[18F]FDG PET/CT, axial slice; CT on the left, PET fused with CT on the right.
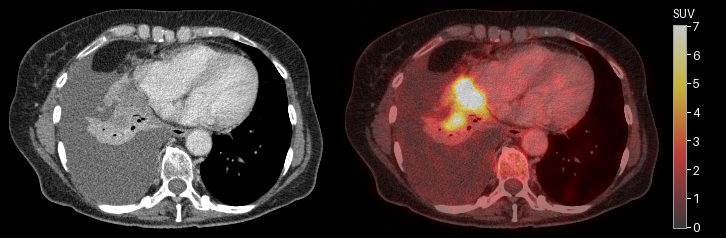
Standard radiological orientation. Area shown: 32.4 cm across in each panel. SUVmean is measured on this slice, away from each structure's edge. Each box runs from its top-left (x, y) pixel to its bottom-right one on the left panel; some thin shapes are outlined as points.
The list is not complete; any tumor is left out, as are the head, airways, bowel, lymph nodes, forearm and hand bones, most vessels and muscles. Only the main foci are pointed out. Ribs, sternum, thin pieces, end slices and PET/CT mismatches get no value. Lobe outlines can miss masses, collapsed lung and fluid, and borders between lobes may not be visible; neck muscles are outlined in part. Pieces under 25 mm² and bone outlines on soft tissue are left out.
The slice passes through the chest.
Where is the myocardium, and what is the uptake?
Outline (228, 54) (250, 57) (259, 69) (261, 85) (250, 113) (233, 125) (220, 127) (214, 120) (234, 114) (248, 99) (252, 85) (248, 64) (231, 60) (213, 79) (195, 88) (191, 94) (188, 86) (195, 75); SUVmean about 1.4.
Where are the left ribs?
At (234, 34) to (254, 45) and (274, 61) to (285, 77) and (288, 104) to (294, 122) and (285, 148) to (291, 173) and outline (202, 195) (223, 206) (254, 205) (254, 207) (237, 213) (212, 209) (207, 207).
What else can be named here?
Vertebrae (parts of two levels): outline (168, 146) (185, 152) (190, 158) (191, 188) (204, 200) (205, 210) (195, 207) (187, 196) (180, 196) (188, 188) (182, 177) (172, 177) (167, 183) (174, 196) (165, 196) (148, 207) (149, 198) (163, 185) (161, 163) and (177, 205) to (180, 220); SUVmean about 2.6
Left ventricle: (192, 60) to (251, 119); SUVmean about 1.6
Right ventricle: (161, 43) to (230, 87); SUVmean about 1.6
Left upper lobe: outline (241, 44) (257, 49) (273, 64) (284, 81) (285, 93) (271, 94) (257, 102) (262, 85) (260, 69) (251, 52)
Right ribs: (78, 37) to (105, 56) and (57, 74) to (67, 85) and (54, 106) to (59, 120) and (58, 141) to (65, 168) and outline (148, 195) (151, 195) (145, 206) (130, 211) (112, 213) (98, 207) (98, 205) (128, 206) (137, 203)
Left deep back muscles: (183, 205) to (213, 219)
Right deep back muscles: (143, 201) to (173, 217); SUVmean about 1.0
Aorta: (186, 129) to (211, 154); SUVmean about 1.9
Right atrium: (132, 61) to (184, 116); SUVmean about 1.8
Left atrium: (178, 98) to (213, 120); SUVmean about 1.7
Left lower lobe: (200, 94) to (290, 205); SUVmean about 0.7
Focal uptake in the chest, right of the midline, next to the right atrium, at (106, 76) to (153, 131): peak over SUV 7, where the scale ends.